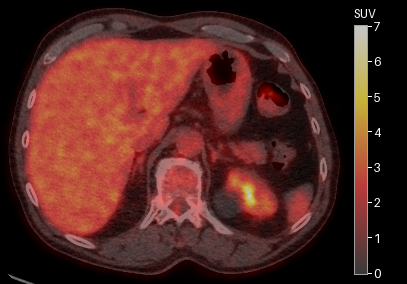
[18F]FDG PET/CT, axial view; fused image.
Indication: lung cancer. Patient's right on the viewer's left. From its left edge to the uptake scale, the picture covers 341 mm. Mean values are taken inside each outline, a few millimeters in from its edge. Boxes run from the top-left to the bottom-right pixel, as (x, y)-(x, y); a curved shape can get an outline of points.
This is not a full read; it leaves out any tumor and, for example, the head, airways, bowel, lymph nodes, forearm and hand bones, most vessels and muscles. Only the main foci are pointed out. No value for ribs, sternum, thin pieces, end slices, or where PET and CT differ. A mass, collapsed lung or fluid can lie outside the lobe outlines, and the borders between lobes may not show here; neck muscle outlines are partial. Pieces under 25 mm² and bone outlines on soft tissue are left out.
The slice passes through the abdomen.
Anatomy and uptake:
- Left adrenal gland: (210, 147)-(230, 160)
- Right adrenal gland: (133, 154)-(144, 176)
- Left kidney: (220, 167)-(276, 216); SUVmean 2.9
- Liver: (28, 38)-(221, 234); SUVmean 2.9
- Pancreas: (239, 141)-(265, 163); SUVmean 1.6
- Spleen: (283, 183)-(312, 222); SUVmean 1.8
- Stomach: (202, 46)-(252, 133); SUVmean 1.4
- Aorta: (176, 130)-(202, 156); SUVmean 2.1
- Inferior vena cava: (134, 134)-(155, 151); SUVmean 2.2
- Portal and splenic vein: (131, 100)-(141, 113) and (230, 143)-(239, 154)
- Left deep back muscles: (184, 228)-(261, 263); SUVmean 0.6
- Right deep back muscles: (107, 226)-(174, 260); SUVmean 0.5
- Vertebra: (156, 159)-(201, 226); SUVmean 2.0
- Right ribs: (44, 53)-(54, 63) and (27, 91)-(34, 108) and (22, 132)-(27, 147) and (26, 184)-(37, 205) and (140, 204)-(157, 227) and (65, 235)-(94, 248)
- Left ribs: (281, 54)-(288, 61) and (301, 84)-(310, 97) and (311, 118)-(319, 133) and (320, 159)-(326, 178) and (202, 206)-(230, 233) and (291, 214)-(310, 231)
Increased uptake in or close to the left kidney lies at (242, 184)-(255, 204); peak SUV 6.8 in this picture.